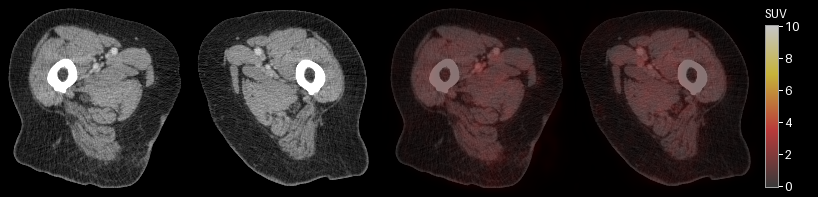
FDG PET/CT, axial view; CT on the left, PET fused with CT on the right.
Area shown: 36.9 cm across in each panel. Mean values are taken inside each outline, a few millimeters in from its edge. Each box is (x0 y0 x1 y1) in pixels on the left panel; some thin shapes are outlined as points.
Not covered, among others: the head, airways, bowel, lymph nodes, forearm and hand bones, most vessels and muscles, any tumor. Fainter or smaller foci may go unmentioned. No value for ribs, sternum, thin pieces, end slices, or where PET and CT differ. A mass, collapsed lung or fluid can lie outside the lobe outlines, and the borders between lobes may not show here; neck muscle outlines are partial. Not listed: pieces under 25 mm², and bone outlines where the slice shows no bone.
Upper thighs.
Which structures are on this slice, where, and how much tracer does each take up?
Left gluteus maximus at (291 114 313 145). Right gluteus maximus: (69 112 115 156). The left femur is at (295 59 325 94). The right femur is at (47 58 77 92).